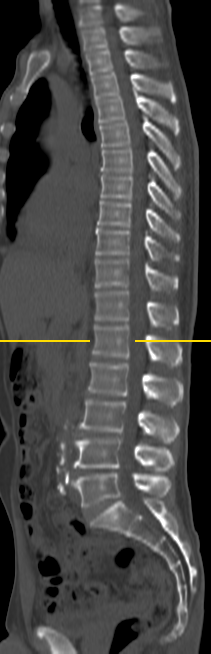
The yellow line on this side view shows where the following axial slice lies.
Level: L1.
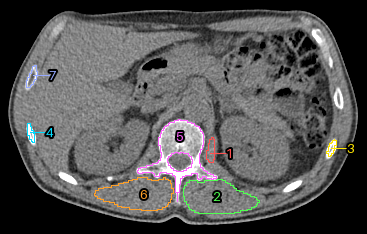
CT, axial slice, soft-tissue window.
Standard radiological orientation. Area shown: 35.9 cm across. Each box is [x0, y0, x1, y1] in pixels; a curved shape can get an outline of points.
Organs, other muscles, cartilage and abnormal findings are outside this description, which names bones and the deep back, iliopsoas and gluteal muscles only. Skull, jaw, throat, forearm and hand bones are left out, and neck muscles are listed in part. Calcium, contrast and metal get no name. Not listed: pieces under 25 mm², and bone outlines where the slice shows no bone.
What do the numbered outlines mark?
1: left psoas
2: left deep back muscles
3: left 10th rib
4: right 10th rib
5: L1 vertebra
6: right deep back muscles
7: right 9th rib
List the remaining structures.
Left 9th rib: [334, 88, 342, 107]
Left 11th rib: [285, 180, 300, 190]
Right 11th rib: [58, 171, 76, 182]
Right psoas: [148, 146, 154, 156]